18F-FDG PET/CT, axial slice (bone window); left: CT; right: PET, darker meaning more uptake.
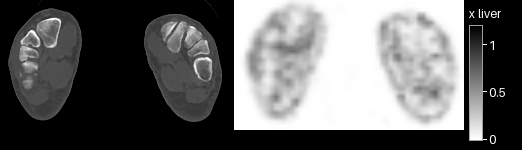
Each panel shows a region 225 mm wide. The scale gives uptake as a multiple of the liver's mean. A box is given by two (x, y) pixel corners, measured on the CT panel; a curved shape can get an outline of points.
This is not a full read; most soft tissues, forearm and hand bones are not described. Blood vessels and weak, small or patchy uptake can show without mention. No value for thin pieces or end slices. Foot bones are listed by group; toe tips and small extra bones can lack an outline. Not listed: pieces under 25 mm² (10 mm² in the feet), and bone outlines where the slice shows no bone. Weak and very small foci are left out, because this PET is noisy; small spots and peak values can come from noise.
Ankle or foot level.
Left tarsal and metatarsal bones (162, 22)-(212, 82): mean uptake 0.2 times the liver's. Right metatarsal bones (18, 17)-(61, 90): mean uptake 0.3 times the liver's. Right tarsal bones at (19, 71)-(24, 76).